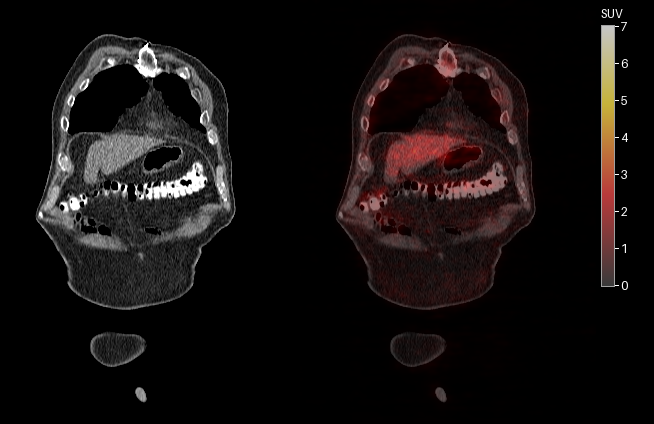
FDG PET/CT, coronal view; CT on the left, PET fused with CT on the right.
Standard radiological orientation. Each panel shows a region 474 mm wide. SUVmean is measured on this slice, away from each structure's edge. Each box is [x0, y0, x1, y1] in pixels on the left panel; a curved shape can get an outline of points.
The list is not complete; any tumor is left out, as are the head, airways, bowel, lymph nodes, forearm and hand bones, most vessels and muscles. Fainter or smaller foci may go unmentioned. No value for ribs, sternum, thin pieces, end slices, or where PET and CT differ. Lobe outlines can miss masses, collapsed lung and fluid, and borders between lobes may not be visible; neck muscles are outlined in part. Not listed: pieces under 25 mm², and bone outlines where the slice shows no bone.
The plane lies in the front part of the trunk.
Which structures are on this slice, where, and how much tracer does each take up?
[{"structure": "liver", "location": "[84, 135, 162, 183]", "uptake": "SUVmean 1.7"}, {"structure": "right middle lobe", "location": "[69, 96, 131, 132]", "uptake": "SUVmean 0.2"}, {"structure": "left upper lobe", "location": "[153, 75, 204, 130]", "uptake": "SUVmean 0.3"}, {"structure": "right upper lobe", "location": "[80, 68, 147, 104]", "uptake": "SUVmean 0.3"}, {"structure": "stomach", "location": "[141, 144, 181, 173]", "uptake": "SUVmean 0.8"}, {"structure": "sternum", "location": "[137, 45, 157, 76]"}, {"structure": "right ribs", "location": "[99, 58, 108, 68] and [80, 81, 89, 89] and [68, 96, 73, 106] and [61, 118, 68, 130] and [59, 154, 62, 164]"}, {"structure": "left ribs", "location": "[193, 90, 200, 98] and [200, 113, 207, 121] and [208, 131, 215, 142]"}]